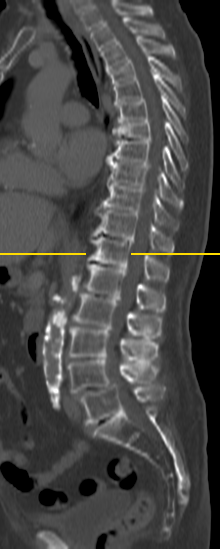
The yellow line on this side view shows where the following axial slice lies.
The slice is at T12.
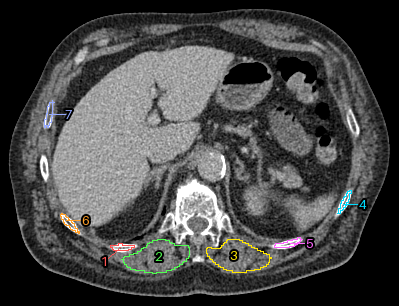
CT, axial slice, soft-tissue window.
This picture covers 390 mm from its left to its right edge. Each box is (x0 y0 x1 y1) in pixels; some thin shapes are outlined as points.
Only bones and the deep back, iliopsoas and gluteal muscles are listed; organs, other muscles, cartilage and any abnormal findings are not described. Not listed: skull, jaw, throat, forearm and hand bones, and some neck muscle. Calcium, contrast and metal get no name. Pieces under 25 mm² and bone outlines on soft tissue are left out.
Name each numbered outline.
1: right 11th rib
2: right deep back muscles
3: left deep back muscles
4: left 10th rib
5: left 11th rib
6: right 10th rib
7: right 8th rib
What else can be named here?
T12 vertebra: (172 179 220 246)
Left 9th rib: (347 110 357 133)
Left 12th rib: (223 215 230 229)
Right 9th rib: (41 154 48 178)
Right 12th rib: (161 214 173 230)